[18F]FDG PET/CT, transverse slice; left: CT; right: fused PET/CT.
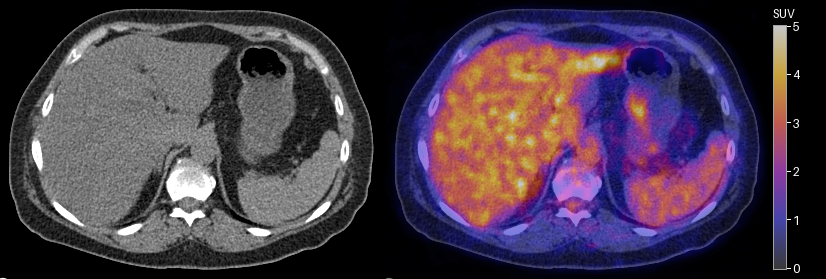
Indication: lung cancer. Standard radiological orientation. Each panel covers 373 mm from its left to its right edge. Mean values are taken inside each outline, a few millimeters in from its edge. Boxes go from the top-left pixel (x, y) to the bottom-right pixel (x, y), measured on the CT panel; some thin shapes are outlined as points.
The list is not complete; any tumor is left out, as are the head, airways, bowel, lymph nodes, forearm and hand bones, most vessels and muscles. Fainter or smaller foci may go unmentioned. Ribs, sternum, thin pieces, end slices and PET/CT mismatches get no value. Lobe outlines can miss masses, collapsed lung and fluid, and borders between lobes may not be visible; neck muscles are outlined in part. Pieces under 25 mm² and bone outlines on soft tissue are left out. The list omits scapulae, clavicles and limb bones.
Abdominal level.
Right adrenal: (154, 149) to (167, 171). The liver is at (43, 34) to (228, 224), mean SUV 3.2 outside the foci. Spleen (237, 131) to (339, 225): mean SUV 2.6. The stomach with its contents is at (237, 46) to (295, 162), mean SUV 1.4; in or next to it: SUV up to 4.6 here. The aorta is at (191, 139) to (218, 162), mean SUV 2.8. IVC: (162, 134) to (175, 148). Portal or splenic vein at (156, 99) to (164, 108). The left paraspinal muscles are at (194, 215) to (252, 248), mean SUV 1.1. The right paraspinal muscles are at (125, 219) to (184, 248), mean SUV 0.9. Vertebra at (166, 172) to (215, 199) and (171, 209) to (202, 225). The right ribs are at (68, 49) to (79, 61) and (43, 94) to (53, 114) and (32, 140) to (41, 168) and (52, 202) to (81, 224) and (117, 225) to (139, 235). Left ribs at (336, 95) to (342, 113) and (342, 140) to (347, 159) and (306, 202) to (330, 221) and (249, 229) to (270, 235).
Focal uptake in the liver, at (205, 57) to (219, 67): peak above the display maximum of SUV 5. Focal uptake over the liver, at (131, 179) to (137, 189): peak above the display maximum of SUV 5. There is a focus of increased uptake in the liver (SUV up to 4.8 here), at (190, 61) to (202, 67).